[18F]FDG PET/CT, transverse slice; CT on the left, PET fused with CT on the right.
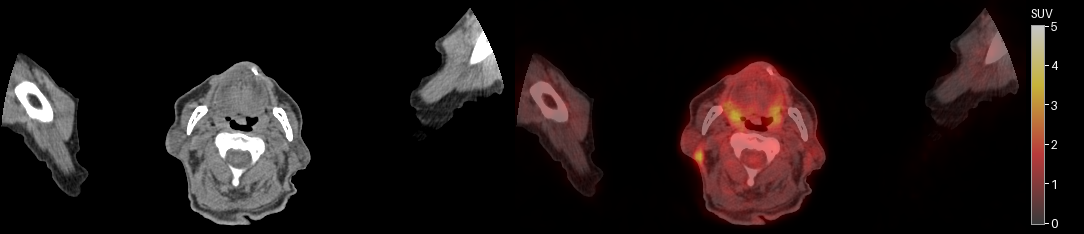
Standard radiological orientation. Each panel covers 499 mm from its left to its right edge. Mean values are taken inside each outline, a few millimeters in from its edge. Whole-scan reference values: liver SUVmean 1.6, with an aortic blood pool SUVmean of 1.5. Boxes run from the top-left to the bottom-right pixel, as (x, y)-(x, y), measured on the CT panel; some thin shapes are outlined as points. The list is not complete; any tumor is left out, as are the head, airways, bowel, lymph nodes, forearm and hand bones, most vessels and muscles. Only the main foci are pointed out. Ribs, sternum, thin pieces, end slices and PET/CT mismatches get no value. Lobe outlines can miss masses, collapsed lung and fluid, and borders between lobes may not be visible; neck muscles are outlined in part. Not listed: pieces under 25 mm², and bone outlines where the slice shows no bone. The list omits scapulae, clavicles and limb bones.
Level of the upper cervical spine.
Cervical vertebra, (215, 132)-(263, 159) and (232, 169)-(240, 185), SUVmean 1.5.
There is a focus of increased uptake at the level of the upper neck, right of the midline, in front of the spine (peak SUV 3.4 in this picture), at (210, 104)-(226, 123). Focal uptake at the level of the upper neck, far right of the midline, at (181, 151)-(186, 161): peak SUV 3.3 in this picture. There is a focus of increased uptake at the level of the upper neck, left of the midline, in front of the spine (peak SUV 3.0 in this picture), at (256, 106)-(265, 122).